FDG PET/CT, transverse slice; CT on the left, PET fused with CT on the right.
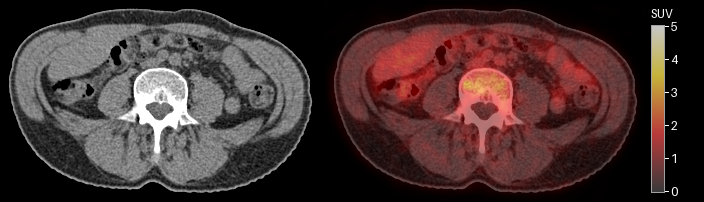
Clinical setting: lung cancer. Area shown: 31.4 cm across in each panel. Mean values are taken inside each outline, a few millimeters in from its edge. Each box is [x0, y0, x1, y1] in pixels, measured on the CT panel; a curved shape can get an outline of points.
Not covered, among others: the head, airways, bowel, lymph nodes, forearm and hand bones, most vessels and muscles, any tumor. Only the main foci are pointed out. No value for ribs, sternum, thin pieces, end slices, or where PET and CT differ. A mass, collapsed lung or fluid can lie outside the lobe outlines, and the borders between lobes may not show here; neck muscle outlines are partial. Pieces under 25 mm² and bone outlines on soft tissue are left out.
Abdomen.
Outlined structures:
- Liver: [48, 29, 119, 80]; SUVmean 1.6
- Left common iliac artery: [169, 56, 178, 63]
- Right common iliac artery: [157, 50, 167, 59]
- Left deep back muscles: [163, 130, 225, 180]; SUVmean 0.7
- Right deep back muscles: [86, 125, 152, 176]; SUVmean 0.7
- Left psoas: [193, 76, 221, 121]; SUVmean 0.7
- Right psoas: [99, 74, 130, 113]; SUVmean 0.8
- Vertebra: [120, 68, 196, 152]; SUVmean 2.2